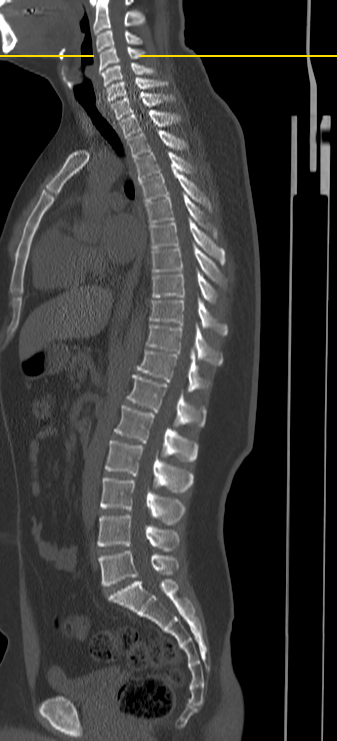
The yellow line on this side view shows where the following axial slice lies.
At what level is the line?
Level: C4.
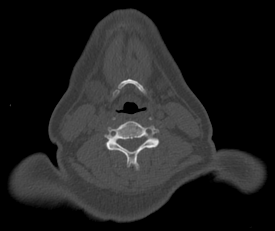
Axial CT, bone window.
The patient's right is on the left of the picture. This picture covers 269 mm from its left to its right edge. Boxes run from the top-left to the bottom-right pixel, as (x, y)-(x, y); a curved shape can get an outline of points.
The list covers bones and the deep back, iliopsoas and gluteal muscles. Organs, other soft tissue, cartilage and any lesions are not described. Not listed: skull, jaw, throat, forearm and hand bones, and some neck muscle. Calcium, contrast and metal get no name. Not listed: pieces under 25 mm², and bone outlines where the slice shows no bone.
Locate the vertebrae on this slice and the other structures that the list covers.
C4: outline (127, 121) (159, 130) (152, 134) (152, 130) (147, 128) (146, 135) (116, 139) (129, 152) (134, 152) (149, 138) (159, 141) (156, 146) (143, 148) (137, 153) (137, 169) (127, 166) (127, 156) (122, 151) (107, 148) (109, 139) (104, 137) (109, 127) (117, 129)